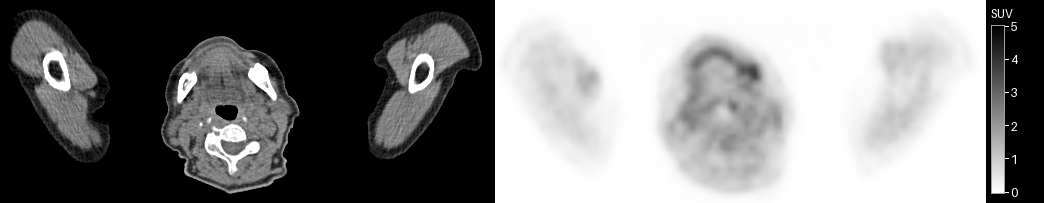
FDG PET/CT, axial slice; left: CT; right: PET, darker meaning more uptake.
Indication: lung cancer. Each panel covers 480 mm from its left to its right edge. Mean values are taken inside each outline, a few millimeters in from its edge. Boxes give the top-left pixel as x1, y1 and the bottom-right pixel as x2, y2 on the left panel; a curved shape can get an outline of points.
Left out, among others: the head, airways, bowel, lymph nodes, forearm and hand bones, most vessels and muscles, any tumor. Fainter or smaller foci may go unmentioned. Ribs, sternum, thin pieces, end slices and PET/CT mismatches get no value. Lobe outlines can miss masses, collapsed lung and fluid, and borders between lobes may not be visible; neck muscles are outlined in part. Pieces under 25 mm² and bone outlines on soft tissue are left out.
Level of the middle cervical spine.
Left humerus, x1=409 y1=52 x2=433 y2=93, mean SUV 0.7. Right humerus x1=43 y1=49 x2=69 y2=91: mean SUV 0.8. Cervical vertebrae (parts of two levels) x1=204 y1=124 x2=245 y2=147 and x1=249 y1=141 x2=259 y2=150 and outline 215,143 219,144 226,154 237,155 237,160 234,163 236,170 233,173 229,173 227,160 206,150 and x1=238 y1=144 x2=256 y2=159: mean SUV 1.9.
A focus of increased uptake lies at the level of the middle of the neck, over 4 cm in front of the spine, at x1=252 y1=68 x2=261 y2=77; SUV up to 3.8 here.